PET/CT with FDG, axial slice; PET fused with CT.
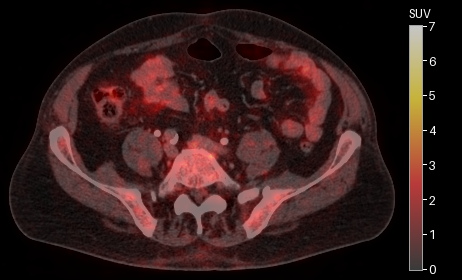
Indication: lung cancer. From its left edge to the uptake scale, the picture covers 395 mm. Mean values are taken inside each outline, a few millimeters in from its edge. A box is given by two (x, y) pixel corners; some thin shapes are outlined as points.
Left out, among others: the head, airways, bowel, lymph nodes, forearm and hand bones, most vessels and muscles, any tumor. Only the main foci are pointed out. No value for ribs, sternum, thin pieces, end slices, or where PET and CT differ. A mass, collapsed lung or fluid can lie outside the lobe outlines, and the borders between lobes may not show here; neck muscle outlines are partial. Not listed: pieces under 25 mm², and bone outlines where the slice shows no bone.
Pelvic level.
| Structure | Location | Uptake |
|---|---|---|
| left iliac artery | (193, 135)-(202, 142) | - |
| right iliac artery | (164, 129)-(177, 143) | - |
| left iliac vein | (188, 140)-(200, 148) | - |
| right common iliac vein | (164, 143)-(177, 157) | - |
| left paraspinal muscles | (205, 217)-(241, 245) | mean SUV 0.7 |
| right paraspinal muscles | (158, 211)-(194, 245) | mean SUV 0.6 |
| right gluteus maximus | (122, 229)-(132, 233) | - |
| left gluteus medius | outline (355, 155) (354, 180) (343, 196) (292, 222) (273, 222) (273, 215) (285, 203) (329, 180) | mean SUV 0.6 |
| right gluteus medius | outline (51, 160) (57, 160) (71, 174) (115, 198) (126, 209) (129, 220) (96, 210) (71, 196) (54, 177) | mean SUV 0.6 |
| left psoas muscle | (238, 132)-(277, 174) | mean SUV 0.8 |
| left iliacus muscle | outline (335, 143) (331, 162) (306, 182) (286, 187) (273, 187) (268, 183) (270, 178) (287, 172) (307, 174) (314, 171) | mean SUV 0.4 |
| right psoas muscle | (124, 131)-(160, 170) | mean SUV 0.8 |
| right iliacus muscle | (94, 166)-(127, 185) | mean SUV 0.7 |
| left iliac bone | outline (348, 129) (360, 137) (359, 145) (348, 161) (327, 178) (285, 199) (274, 209) (265, 227) (249, 238) (245, 223) (262, 201) (263, 191) (266, 188) (274, 191) (301, 188) (324, 174) (337, 155) (341, 134) | mean SUV 1.6 |
| right iliac bone | outline (59, 125) (66, 128) (73, 161) (83, 171) (105, 185) (138, 191) (142, 205) (155, 220) (150, 236) (142, 233) (133, 215) (118, 198) (82, 178) (54, 155) (50, 131) | mean SUV 1.5 |
| sacrum | (237, 188)-(259, 204) and (151, 191)-(155, 199) | - |
| vertebra | (159, 151)-(238, 195) and outline (185, 197) (192, 208) (199, 208) (209, 199) (213, 199) (221, 211) (219, 213) (215, 210) (203, 211) (199, 215) (201, 225) (199, 233) (196, 217) (190, 211) (179, 213) (176, 211) (179, 210) (180, 203) | mean SUV 2.0 |